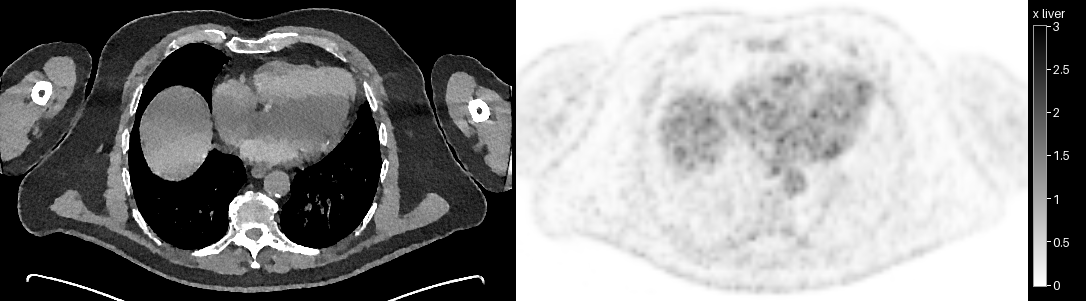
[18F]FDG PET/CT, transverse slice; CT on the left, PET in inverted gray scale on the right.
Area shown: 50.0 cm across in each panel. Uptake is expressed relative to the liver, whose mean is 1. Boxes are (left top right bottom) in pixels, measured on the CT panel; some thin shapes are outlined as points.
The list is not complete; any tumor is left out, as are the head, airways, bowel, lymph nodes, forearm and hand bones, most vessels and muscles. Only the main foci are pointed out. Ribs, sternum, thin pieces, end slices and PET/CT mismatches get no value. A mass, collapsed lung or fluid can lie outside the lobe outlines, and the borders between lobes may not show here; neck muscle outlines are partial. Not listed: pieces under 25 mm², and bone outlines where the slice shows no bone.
Level of the lung bases and upper abdomen.
Liver: (140 85 212 181). Lower lobe of the left lung: (281 152 381 247). The lower lobe of the right lung is at (129 113 246 248). The middle lobe of the right lung is at (136 43 226 112). The upper lobe of the left lung is at (332 102 380 156), about 0.2 x liver. Heart muscle outline 315,67 339,67 348,72 354,81 354,97 347,122 337,139 316,156 300,157 297,152 319,143 334,125 345,99 345,83 331,74 317,76 305,84 290,105 272,106 300,75: about 0.8 x liver. The left atrium is at (243 127 296 162), about 1.0 x liver. The right atrium is at (212 80 257 145), about 0.9 x liver. Left ventricle (269 75 345 151): about 1.0 x liver. Right ventricle, (243 60 314 106), about 0.9 x liver. The aorta is at (264 171 289 196), about 1.1 x liver. Left paraspinal muscles, (260 249 307 270), about 0.3 x liver. Right paraspinal muscles (208 249 250 270): about 0.4 x liver. Left humerus, (470 99 490 121), about 0.1 x liver. Right humerus (30 80 51 104): about 0.2 x liver. Sternum: (230 36 270 52). Vertebrae (parts of two levels) at (230 192 281 250) and (235 240 271 259). Right ribs at (131 84 142 113) and (121 129 128 153) and (123 167 130 193) and (132 209 160 243) and outline 230,225 233,227 234,233 222,250 202,256 191,254 217,243 229,232. The left ribs are at (334 51 344 59) and (363 81 376 109) and (380 123 387 145) and (380 160 388 182) and (355 203 376 234) and outline 275,225 291,242 316,249 319,253 308,254 286,250 283,243 273,234.